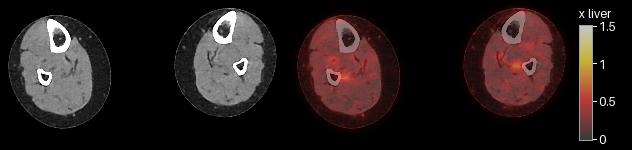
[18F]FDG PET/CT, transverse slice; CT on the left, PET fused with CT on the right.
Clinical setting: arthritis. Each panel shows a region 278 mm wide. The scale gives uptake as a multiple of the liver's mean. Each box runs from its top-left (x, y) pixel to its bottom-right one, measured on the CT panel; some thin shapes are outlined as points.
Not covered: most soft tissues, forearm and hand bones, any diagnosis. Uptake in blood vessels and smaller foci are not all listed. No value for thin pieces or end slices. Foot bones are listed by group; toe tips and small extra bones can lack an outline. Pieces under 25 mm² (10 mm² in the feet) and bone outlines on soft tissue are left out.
Lower legs.
| Structure | Location | Uptake |
|---|---|---|
| left fibula | (233, 57) to (248, 75) | - |
| right fibula | (37, 68) to (51, 85) | - |
| left tibia | (212, 10) to (237, 44) | mean uptake 0.1 times the liver's |
| right tibia | (46, 17) to (70, 52) | mean uptake 0.1 times the liver's |